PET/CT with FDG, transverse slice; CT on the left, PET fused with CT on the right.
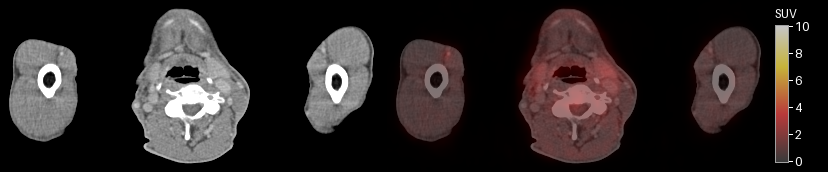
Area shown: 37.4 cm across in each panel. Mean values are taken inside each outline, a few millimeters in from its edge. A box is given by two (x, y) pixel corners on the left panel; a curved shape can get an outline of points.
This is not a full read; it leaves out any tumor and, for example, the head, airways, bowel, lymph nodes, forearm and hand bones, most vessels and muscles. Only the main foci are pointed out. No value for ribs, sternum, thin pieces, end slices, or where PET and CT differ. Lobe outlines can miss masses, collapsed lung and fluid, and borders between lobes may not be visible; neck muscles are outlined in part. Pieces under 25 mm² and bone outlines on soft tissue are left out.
Level of the middle cervical spine.
Outlined structures:
- Left humerus: (326, 64)-(347, 103); SUVmean about 0.3
- Right humerus: (38, 63)-(60, 97); SUVmean about 0.4
- Cervical vertebrae (parts of two levels): (165, 86)-(224, 118) and (166, 110)-(190, 138); SUVmean about 1.6